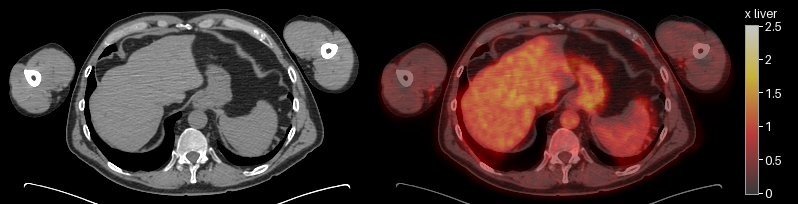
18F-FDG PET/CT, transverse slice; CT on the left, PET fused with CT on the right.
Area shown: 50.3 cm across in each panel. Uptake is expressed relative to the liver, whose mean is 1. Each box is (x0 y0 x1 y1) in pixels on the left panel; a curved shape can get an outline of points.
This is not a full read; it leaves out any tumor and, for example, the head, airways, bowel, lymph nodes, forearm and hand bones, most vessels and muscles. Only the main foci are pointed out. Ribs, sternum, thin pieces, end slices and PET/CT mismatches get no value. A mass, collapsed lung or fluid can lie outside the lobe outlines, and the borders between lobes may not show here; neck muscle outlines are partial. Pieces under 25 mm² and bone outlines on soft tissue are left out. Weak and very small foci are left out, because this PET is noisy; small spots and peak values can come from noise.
Lower chest and upper abdomen.
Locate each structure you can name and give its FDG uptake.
The liver is at (90 36 203 150), here 1.1 times the whole liver's mean. The left lower lobe is at outline 283,139 281,146 272,157 248,165 230,162 217,146 218,143 242,158 257,158 272,151 and (286 128 289 132) and (287 95 291 99). The right lower lobe is at outline 92,70 96,86 87,100 89,119 96,135 111,149 139,154 153,151 165,139 166,119 180,113 180,116 173,122 170,153 167,159 155,169 135,171 124,169 107,159 94,142 84,114 88,77, mean uptake 0.2 times the liver's. The right middle lobe is at (101 46 115 57). Spleen, (219 100 275 155), mean uptake 0.8 times the liver's. The stomach is at (203 65 230 105), mean uptake 1.1 times the liver's. Aorta (188 110 206 128): mean uptake 1.0 times the liver's. Inferior vena cava at (163 97 179 104). The left deep back muscles are at (198 165 238 184), mean uptake 0.4 times the liver's. Right deep back muscles, (150 169 190 185), mean uptake 0.4 times the liver's. Left humerus (321 43 337 58): mean uptake 0.4 times the liver's. Right humerus (24 70 40 86): mean uptake 0.2 times the liver's. Vertebrae (parts of two levels), (176 128 206 163) and (190 164 199 182), mean uptake 0.8 times the liver's. Right ribs: (84 67 90 77) and (79 99 83 109) and (83 125 89 139) and (164 152 177 170) and (108 162 129 174). Left ribs at (260 34 271 45) and (288 68 295 82) and (293 98 298 111) and (286 128 294 145) and (209 149 218 160) and (243 165 267 175).